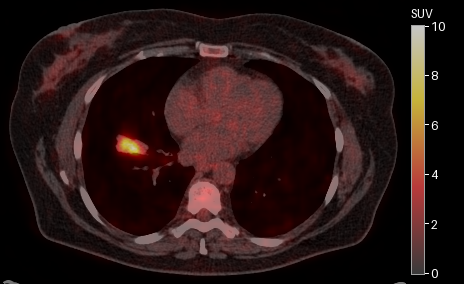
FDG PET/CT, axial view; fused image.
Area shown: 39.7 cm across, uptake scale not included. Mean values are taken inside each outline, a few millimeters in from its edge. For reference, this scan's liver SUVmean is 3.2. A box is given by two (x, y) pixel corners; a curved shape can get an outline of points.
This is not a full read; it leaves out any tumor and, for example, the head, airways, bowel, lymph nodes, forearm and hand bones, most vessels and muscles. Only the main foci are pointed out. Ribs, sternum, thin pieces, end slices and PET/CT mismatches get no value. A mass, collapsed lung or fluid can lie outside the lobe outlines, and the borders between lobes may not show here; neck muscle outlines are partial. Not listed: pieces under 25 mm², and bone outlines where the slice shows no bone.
Chest.
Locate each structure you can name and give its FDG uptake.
| Structure | Location | Uptake |
|---|---|---|
| left lower lobe | (231, 113)-(335, 237) | SUVmean 0.6, well below the liver |
| right lower lobe | (83, 137)-(193, 235) and (164, 139)-(178, 150) | SUVmean 0.6, well below the liver |
| right middle lobe | (83, 57)-(196, 143) | SUVmean 0.6, well below the liver |
| left upper lobe | outline (252, 61) (282, 65) (298, 74) (322, 94) (327, 112) (306, 116) (301, 123) (271, 140) (285, 116) (286, 97) (282, 87) (268, 73) (249, 66) | SUVmean 0.5, well below the liver |
| myocardium | outline (255, 79) (265, 79) (281, 87) (285, 110) (281, 124) (267, 143) (256, 149) (245, 149) (243, 145) (253, 141) (271, 123) (275, 112) (274, 94) (267, 87) (255, 87) (238, 106) (231, 109) (215, 107) | SUVmean 1.1, well below the liver |
| left atrium | (185, 125)-(242, 161) | SUVmean 1.5, below the liver |
| right atrium | (164, 84)-(205, 136) | SUVmean 1.4, below the liver |
| left ventricle | (212, 88)-(274, 144) | SUVmean 1.5, below the liver |
| right ventricle | (195, 67)-(251, 107) | SUVmean 1.4, below the liver |
| aorta | (212, 162)-(234, 184) | SUVmean 1.5, below the liver |
| left deep back muscles | (208, 231)-(248, 253) | SUVmean 0.8 |
| right deep back muscles | (159, 230)-(198, 252) | SUVmean 0.8 |
| right scapula | (61, 172)-(67, 182) | - |
| sternum | (200, 44)-(227, 56) | - |
| vertebrae (parts of two levels) | (188, 182)-(219, 213) and (172, 218)-(234, 237) and (200, 239)-(205, 253) | SUVmean 2.4 |
| right ribs | (137, 51)-(145, 58) and (85, 77)-(102, 103) and (74, 133)-(81, 158) and (82, 188)-(104, 224) and (137, 233)-(163, 243) | - |
| left ribs | (314, 79)-(330, 98) and (336, 128)-(342, 152) and (325, 176)-(336, 204) and (251, 238)-(281, 246) | - |
There is a focus of increased uptake in the right lung field (peak SUV 9.2 in this picture), at (119, 137)-(140, 155).